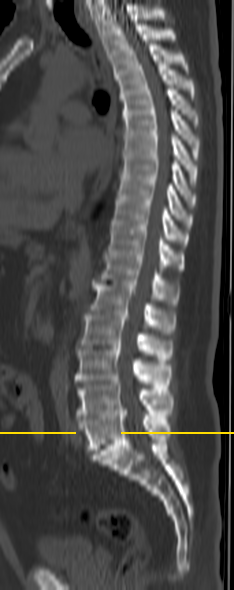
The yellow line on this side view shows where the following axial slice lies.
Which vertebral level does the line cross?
Level: L5.
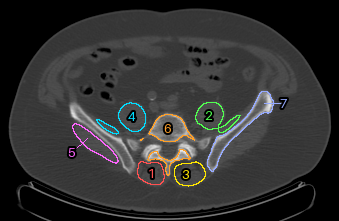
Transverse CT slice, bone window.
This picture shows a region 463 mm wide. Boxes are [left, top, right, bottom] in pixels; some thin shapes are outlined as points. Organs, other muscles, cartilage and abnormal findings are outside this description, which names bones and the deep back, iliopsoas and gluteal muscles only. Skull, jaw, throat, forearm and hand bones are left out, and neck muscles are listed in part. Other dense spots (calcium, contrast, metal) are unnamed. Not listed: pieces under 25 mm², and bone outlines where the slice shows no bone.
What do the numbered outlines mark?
1: right deep back muscles
2: left iliopsoas
3: left deep back muscles
4: right psoas and iliacus
5: right gluteus medius
6: L5 vertebra
7: left ilium
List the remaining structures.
Right ilium: outline 72,102 75,102 102,129 121,139 134,162 133,171 129,173 108,144 71,116 70,104
Sacrum: [127, 139, 139, 150] and [198, 137, 210, 148]
Left gluteus medius: [221, 116, 268, 161]